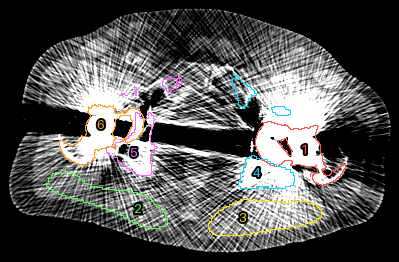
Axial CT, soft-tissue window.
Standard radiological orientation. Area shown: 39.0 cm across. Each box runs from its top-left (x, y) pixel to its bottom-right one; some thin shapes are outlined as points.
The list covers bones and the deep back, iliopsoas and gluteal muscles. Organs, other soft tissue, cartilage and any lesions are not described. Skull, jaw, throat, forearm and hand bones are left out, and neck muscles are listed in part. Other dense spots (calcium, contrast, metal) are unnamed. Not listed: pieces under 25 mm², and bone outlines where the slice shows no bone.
Pelvic level.
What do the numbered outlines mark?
1: left femur
2: right gluteus maximus
3: left gluteus maximus
4: left hip bone
5: right hip bone
6: right femur